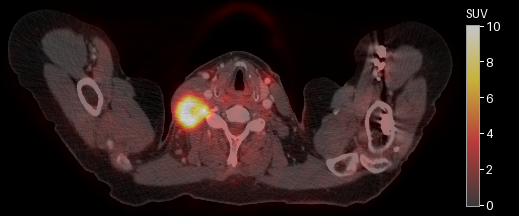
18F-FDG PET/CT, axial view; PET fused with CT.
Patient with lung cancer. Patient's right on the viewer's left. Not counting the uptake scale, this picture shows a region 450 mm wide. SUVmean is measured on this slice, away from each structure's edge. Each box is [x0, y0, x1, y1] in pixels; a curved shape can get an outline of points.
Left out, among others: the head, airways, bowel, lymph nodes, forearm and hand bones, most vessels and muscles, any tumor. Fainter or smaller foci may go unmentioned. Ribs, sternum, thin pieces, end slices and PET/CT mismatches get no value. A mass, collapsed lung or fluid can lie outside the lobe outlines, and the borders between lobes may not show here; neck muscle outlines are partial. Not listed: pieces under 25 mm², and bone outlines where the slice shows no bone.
Level of the middle cervical spine.
The left thyroid lobe is at [260, 84, 268, 99]. Left deep back muscles (part), [241, 149, 263, 169], SUVmean 1.4. Right deep back muscles (part): [204, 149, 222, 166]. Left clavicle [327, 153, 360, 175]: SUVmean 0.9. The right clavicle is at [119, 157, 126, 164]. Left humerus [366, 101, 395, 153]: SUVmean 1.0. Right humerus [77, 76, 102, 115]: SUVmean 0.7. Left scapula, [360, 149, 388, 172], SUVmean 1.0. Cervical vertebrae (parts of two levels) at [226, 106, 248, 121] and outline 210,115 217,115 222,119 228,131 235,136 240,135 249,122 263,119 262,129 249,129 238,144 235,165 227,163 230,141 226,130 214,115 and [207, 117, 220, 128].
There is a focus of increased uptake in the middle of the neck, far right of the midline (peak above SUV 10, the top of the scale), at [174, 94, 212, 130].